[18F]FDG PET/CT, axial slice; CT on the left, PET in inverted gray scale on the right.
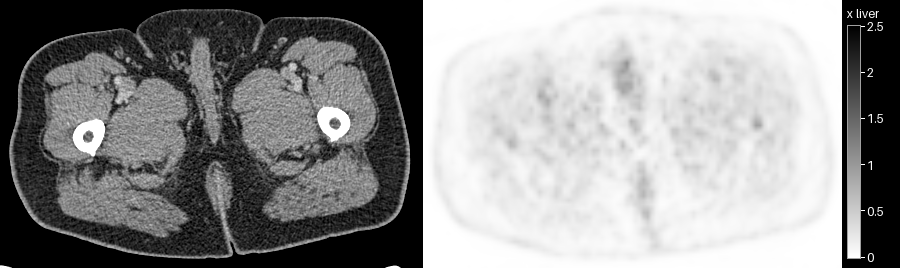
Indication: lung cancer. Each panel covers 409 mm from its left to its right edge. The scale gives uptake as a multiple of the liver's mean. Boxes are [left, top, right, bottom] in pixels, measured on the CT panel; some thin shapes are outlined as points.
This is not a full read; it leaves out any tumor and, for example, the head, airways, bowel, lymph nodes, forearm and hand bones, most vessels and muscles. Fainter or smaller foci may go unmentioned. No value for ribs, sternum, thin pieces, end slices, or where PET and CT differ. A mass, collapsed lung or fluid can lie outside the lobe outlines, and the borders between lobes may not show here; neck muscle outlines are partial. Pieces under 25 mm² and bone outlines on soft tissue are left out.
Level of the upper thighs, below the pelvic bones.
The left gluteus maximus is at [270, 157, 372, 218], mean uptake 0.2 times the liver's. The right gluteus maximus is at [62, 175, 181, 233], mean uptake 0.2 times the liver's. Left femur [317, 107, 349, 140]: mean uptake 0.4 times the liver's. Right femur, [73, 119, 104, 155], mean uptake 0.4 times the liver's.